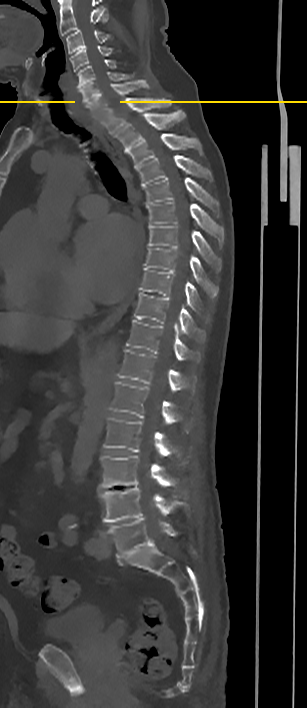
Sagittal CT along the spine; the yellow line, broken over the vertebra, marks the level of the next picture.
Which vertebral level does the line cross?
The line crosses the C7 vertebral body.
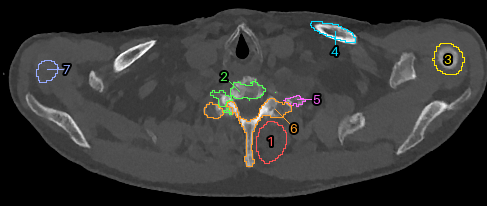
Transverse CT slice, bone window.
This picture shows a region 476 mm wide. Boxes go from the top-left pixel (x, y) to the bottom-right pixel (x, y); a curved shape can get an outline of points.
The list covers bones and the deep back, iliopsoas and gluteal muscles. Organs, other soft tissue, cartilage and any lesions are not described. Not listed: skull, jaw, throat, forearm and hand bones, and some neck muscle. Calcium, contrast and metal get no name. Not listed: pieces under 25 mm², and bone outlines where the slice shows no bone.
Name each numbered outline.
1: left paraspinal muscles
2: C7
3: left humerus
4: left clavicle
5: left rib 1
6: T1
7: right humerus
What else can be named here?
Part of C6: (239, 76) to (254, 83)
Right clavicle: outline (150, 38) (160, 40) (129, 65) (120, 70) (116, 68) (116, 58) (125, 49)
Left scapula: outline (432, 101) (445, 104) (445, 108) (425, 127) (415, 146) (396, 156) (394, 153) (411, 132) (420, 109) and (389, 51) to (430, 88) and (342, 115) to (368, 137)
Right scapula: outline (28, 97) (47, 109) (63, 110) (74, 118) (92, 151) (79, 146) (60, 125) (30, 108) and (73, 67) to (104, 93)
Right paraspinal muscles: (206, 121) to (240, 163)